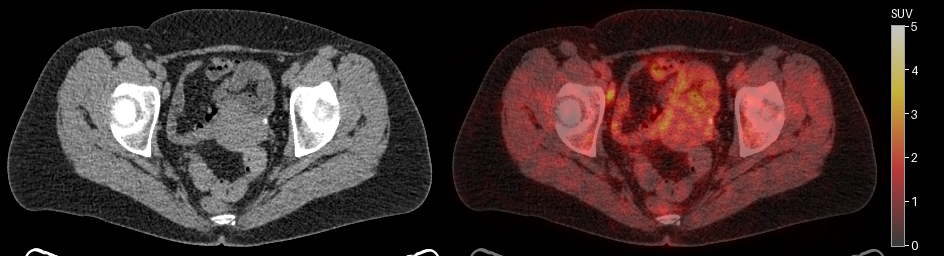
FDG PET/CT, axial slice; CT on the left, PET fused with CT on the right.
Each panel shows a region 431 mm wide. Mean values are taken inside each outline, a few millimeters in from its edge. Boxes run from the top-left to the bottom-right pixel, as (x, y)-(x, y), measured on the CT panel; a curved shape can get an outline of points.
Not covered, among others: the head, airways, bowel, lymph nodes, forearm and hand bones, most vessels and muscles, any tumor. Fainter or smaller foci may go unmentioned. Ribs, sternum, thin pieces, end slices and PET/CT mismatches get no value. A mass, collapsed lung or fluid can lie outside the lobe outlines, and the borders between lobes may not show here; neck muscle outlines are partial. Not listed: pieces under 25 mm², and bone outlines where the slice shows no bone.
The slice passes through the pelvis.
| Structure | Location | Uptake |
|---|---|---|
| left external iliac or femoral artery | (292, 62)-(300, 71) | - |
| right external iliac or femoral artery | (147, 60)-(155, 69) | - |
| left external iliac or femoral vein | (282, 69)-(294, 84) | - |
| right external iliac or femoral vein | (155, 66)-(166, 80) | - |
| left gluteus maximus | outline (375, 146) (380, 146) (380, 155) (371, 175) (316, 196) (274, 221) (247, 224) (250, 211) (296, 177) (336, 157) | mean SUV 0.8 |
| right gluteus maximus | outline (62, 130) (79, 142) (123, 160) (160, 183) (185, 203) (200, 219) (200, 224) (197, 227) (184, 226) (79, 172) (62, 149) | mean SUV 0.8 |
| left gluteus medius | (343, 68)-(383, 150) | mean SUV 1.2 |
| right gluteus medius | (59, 62)-(94, 142) | mean SUV 1.0 |
| left gluteus minimus | (332, 94)-(358, 144) | mean SUV 1.2 |
| right gluteus minimus | outline (95, 85) (101, 116) (114, 141) (99, 129) (89, 111) (85, 109) (85, 99) | mean SUV 1.0 |
| left iliopsoas muscle | (293, 54)-(331, 84) | mean SUV 1.0 |
| right iliopsoas muscle | (121, 54)-(152, 84) | mean SUV 0.9 |
| left iliac bone and acetabulum | (290, 82)-(338, 156) | mean SUV 1.5 |
| right iliac bone and acetabulum | (110, 83)-(160, 156) | mean SUV 1.2 |
| coccyx or lowest sacrum | (212, 214)-(234, 224) | - |
| right femur | (109, 99)-(134, 124) | - |